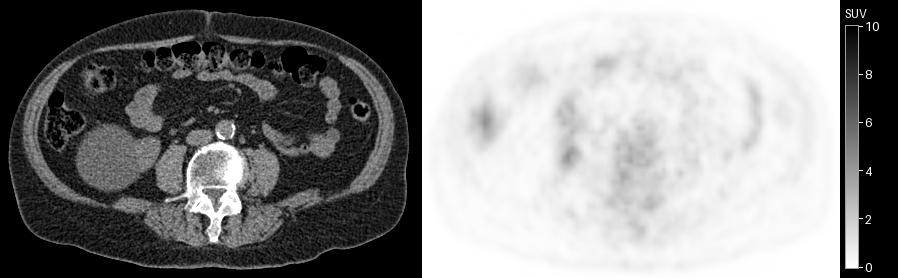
18F-FDG PET/CT, axial slice; CT on the left, PET in inverted gray scale on the right.
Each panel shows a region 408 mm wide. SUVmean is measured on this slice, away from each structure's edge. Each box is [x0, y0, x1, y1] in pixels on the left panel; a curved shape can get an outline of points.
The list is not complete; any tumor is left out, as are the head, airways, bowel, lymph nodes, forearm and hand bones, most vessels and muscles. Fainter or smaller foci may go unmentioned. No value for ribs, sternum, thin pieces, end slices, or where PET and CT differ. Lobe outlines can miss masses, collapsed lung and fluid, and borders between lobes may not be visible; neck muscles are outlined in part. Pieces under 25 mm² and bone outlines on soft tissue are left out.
The slice passes through the abdomen.
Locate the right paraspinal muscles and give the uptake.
At [147, 207, 204, 243]; mean SUV 0.8.
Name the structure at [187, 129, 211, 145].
IVC, mean SUV 1.8.
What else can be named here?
Left psoas muscle: [250, 149, 277, 192]; mean SUV 1.1
Right psoas muscle: [155, 144, 184, 191]; mean SUV 1.0
Left paraspinal muscles: [224, 207, 277, 246]; mean SUV 0.9
Aorta: [215, 120, 234, 139]; mean SUV 1.9
Right kidney: [90, 130, 160, 171]; mean SUV 2.4
Vertebrae (parts of two levels): [165, 143, 243, 213] and outline 204,200 209,200 215,214 224,201 228,201 235,209 235,213 225,214 221,218 220,233 215,242 210,240 207,233 212,220 209,215 195,211; mean SUV 2.3